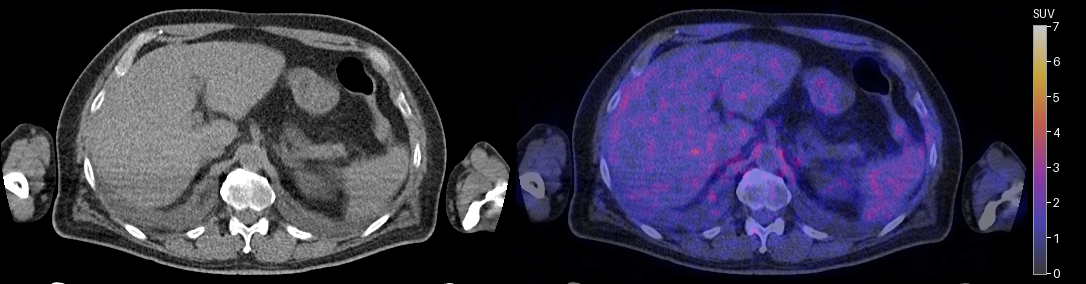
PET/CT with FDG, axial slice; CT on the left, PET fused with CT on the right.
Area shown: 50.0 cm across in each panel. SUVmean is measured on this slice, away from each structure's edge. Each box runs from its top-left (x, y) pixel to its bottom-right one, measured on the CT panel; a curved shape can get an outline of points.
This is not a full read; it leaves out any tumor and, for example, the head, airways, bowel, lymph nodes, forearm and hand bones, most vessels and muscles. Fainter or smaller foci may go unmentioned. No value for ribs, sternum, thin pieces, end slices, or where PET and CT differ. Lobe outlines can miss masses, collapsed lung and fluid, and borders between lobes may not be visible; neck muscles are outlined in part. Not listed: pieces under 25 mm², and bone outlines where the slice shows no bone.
Abdomen.
| Structure | Location | Uptake |
|---|---|---|
| left adrenal | (275, 145) to (296, 166) | - |
| right adrenal | (198, 159) to (207, 167) | - |
| left kidney | (295, 170) to (325, 195) | mean SUV 1.2 |
| liver | (91, 41) to (283, 209) | mean SUV 1.6 |
| pancreas | (284, 125) to (345, 155) | mean SUV 1.1 |
| spleen | (341, 147) to (408, 221) | mean SUV 1.9 |
| stomach with its contents | (286, 67) to (339, 112) | mean SUV 1.6 |
| aorta | (238, 145) to (263, 169) | mean SUV 1.4 |
| IVC | (198, 138) to (223, 157) | mean SUV 1.4 |
| portal or splenic vein | (191, 112) to (202, 124) | - |
| left paraspinal muscles | (254, 230) to (323, 260) | mean SUV 0.9 |
| right paraspinal muscles | (171, 229) to (240, 257) | mean SUV 0.9 |
| left humerus | outline (500, 181) (506, 184) (502, 205) (497, 207) (490, 202) (485, 203) (476, 223) (466, 228) (463, 222) (470, 205) (482, 199) | mean SUV 0.3 |
| right humerus | (4, 172) to (28, 198) | mean SUV 0.3 |
| vertebrae (parts of two levels) | (221, 170) to (268, 198) and (229, 216) to (237, 229) and (260, 218) to (268, 231) and outline (258, 222) (265, 232) (263, 234) (259, 231) (252, 232) (248, 241) (250, 251) (244, 252) (246, 241) (239, 232) (232, 234) (234, 227) (237, 224) (242, 224) (248, 229) | - |
| right ribs | (92, 90) to (103, 109) and (84, 156) to (93, 186) and (124, 224) to (143, 237) and (186, 229) to (203, 237) | - |
| left ribs | (398, 96) to (410, 112) and (414, 144) to (419, 163) and (365, 215) to (388, 234) and (287, 227) to (311, 238) | - |